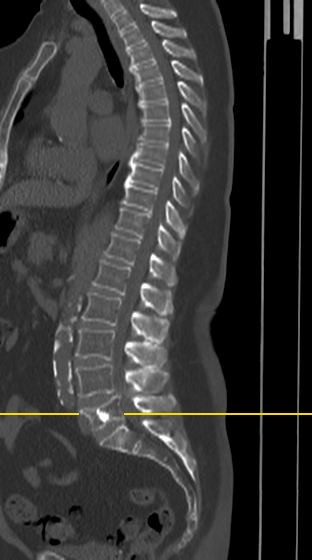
The yellow line on this side view shows where the following axial slice lies.
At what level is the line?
The line runs through the body of L5.
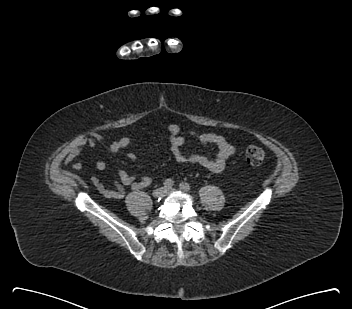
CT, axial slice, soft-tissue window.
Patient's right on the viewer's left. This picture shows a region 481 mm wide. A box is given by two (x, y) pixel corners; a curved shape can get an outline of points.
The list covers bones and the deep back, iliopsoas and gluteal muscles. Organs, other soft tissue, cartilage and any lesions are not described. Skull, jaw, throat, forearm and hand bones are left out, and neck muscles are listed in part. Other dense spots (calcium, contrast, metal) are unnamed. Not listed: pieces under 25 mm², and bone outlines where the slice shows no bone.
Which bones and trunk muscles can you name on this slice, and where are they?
L5 vertebra: (159, 193)-(194, 222) and outline (167, 229) (171, 230) (181, 245) (182, 254) (180, 256) (178, 254) (179, 248) (177, 241) (171, 241) (164, 237) (161, 239) (158, 238) (158, 232) and (183, 227)-(198, 241). Left ilium at outline (266, 188) (271, 189) (269, 202) (243, 223) (223, 253) (219, 251) (215, 243) (223, 233) (223, 228) (242, 214). The right ilium is at outline (81, 192) (86, 193) (107, 215) (134, 232) (134, 236) (145, 249) (140, 255) (140, 260) (130, 252) (120, 233) (90, 211) (78, 208) (76, 198). Sacrum: (145, 227)-(160, 233). Left deep back muscles at (185, 242)-(214, 264). Right deep back muscles: (147, 242)-(177, 266). Left gluteus medius at (235, 216)-(260, 241). The right gluteus medius is at outline (85, 214) (90, 214) (111, 227) (122, 238) (123, 247) (93, 226) (85, 218). Left psoas: (199, 186)-(223, 209). Right psoas at (126, 192)-(151, 217). Right iliacus: (110, 212)-(122, 221).